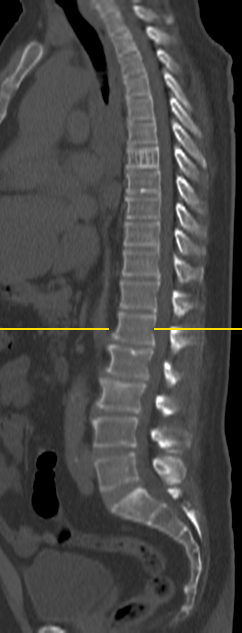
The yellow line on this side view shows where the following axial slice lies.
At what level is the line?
The line runs through the body of L1.
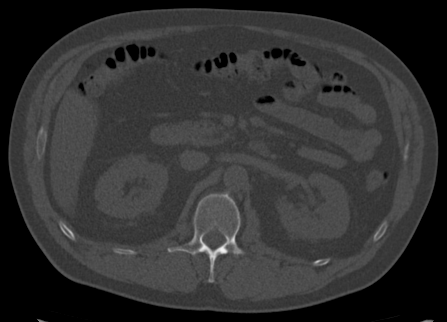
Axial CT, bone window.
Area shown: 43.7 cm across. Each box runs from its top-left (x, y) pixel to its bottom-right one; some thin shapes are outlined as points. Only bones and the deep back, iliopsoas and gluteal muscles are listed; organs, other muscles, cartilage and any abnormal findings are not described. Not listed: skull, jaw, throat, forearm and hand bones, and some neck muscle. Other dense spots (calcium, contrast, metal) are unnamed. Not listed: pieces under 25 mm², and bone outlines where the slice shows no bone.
L1 vertebra: outline (224, 192) (228, 192) (239, 211) (239, 228) (234, 242) (242, 253) (217, 254) (213, 263) (213, 282) (209, 282) (211, 260) (208, 253) (197, 251) (192, 254) (168, 249) (182, 246) (194, 237) (195, 211) (201, 198). Left 11th rib: (374, 221) to (387, 240). Left 12th rib at (314, 258) to (330, 265). Right 10th rib at (37, 127) to (46, 157). Right 11th rib: (58, 221) to (74, 239). The right 12th rib is at (112, 248) to (134, 254). The left deep back muscles are at (218, 255) to (313, 296). Right deep back muscles: (95, 254) to (205, 288). The left psoas is at (244, 214) to (256, 240). Right psoas at (178, 223) to (187, 234).